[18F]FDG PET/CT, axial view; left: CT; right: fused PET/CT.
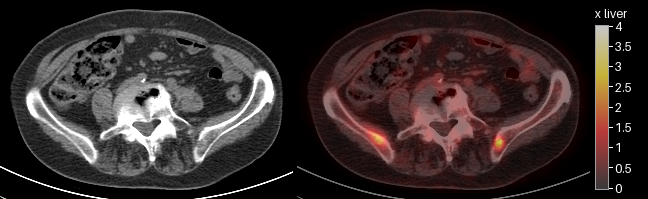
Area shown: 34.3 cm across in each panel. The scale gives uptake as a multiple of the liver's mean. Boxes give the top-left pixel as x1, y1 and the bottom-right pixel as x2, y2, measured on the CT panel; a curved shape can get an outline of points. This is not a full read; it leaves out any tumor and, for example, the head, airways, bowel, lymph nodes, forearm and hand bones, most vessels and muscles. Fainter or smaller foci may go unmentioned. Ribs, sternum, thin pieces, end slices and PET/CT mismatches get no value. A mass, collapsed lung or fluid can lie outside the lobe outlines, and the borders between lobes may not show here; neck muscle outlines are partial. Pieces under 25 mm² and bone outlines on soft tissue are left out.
Level of the iliac crests.
Left iliac artery: x1=166 y1=79 x2=175 y2=85. Right common iliac artery at x1=135 y1=73 x2=146 y2=82. Left common iliac vein at x1=132 y1=81 x2=146 y2=85. Right common iliac vein: x1=118 y1=79 x2=133 y2=92. Left deep back muscles, x1=158 y1=145 x2=190 y2=174, mean uptake 0.2 times the liver's. The right deep back muscles are at x1=100 y1=144 x2=146 y2=175, mean uptake 0.3 times the liver's. The left gluteus medius is at outline 265,107 268,108 267,116 254,131 243,139 212,150 220,138, mean uptake 0.3 times the liver's. Right gluteus medius: outline 40,123 65,137 75,146 78,153 73,154 67,151 47,136 41,130. The left psoas is at x1=170 y1=86 x2=201 y2=111, mean uptake 0.3 times the liver's. Left iliacus: outline 244,102 241,109 234,115 217,122 210,123 207,121 238,107. Right psoas x1=92 y1=89 x2=111 y2=120: mean uptake 0.4 times the liver's. Right iliacus at x1=65 y1=122 x2=85 y2=132. Left ilium outline 259,70 264,71 270,79 273,91 271,101 222,134 212,143 202,160 196,161 194,150 202,131 231,119 244,108 252,94 254,79: mean uptake 0.7 times the liver's. Right ilium outline 34,88 38,90 46,108 61,124 91,142 97,153 94,162 89,162 64,135 33,116 27,105 27,97: mean uptake 0.6 times the liver's outside the focus. Vertebra outline 162,89 167,94 172,111 188,124 184,125 176,118 171,119 169,131 163,132 152,142 152,160 146,147 137,138 130,140 129,134 118,133 101,137 104,131 116,125 119,111 123,107 133,115 148,118 150,111 147,101 157,98: mean uptake 0.7 times the liver's.
There is a focus of increased uptake in the right ilium (peak uptake 2.6 times the liver's mean), at x1=76 y1=135 x2=84 y2=142.